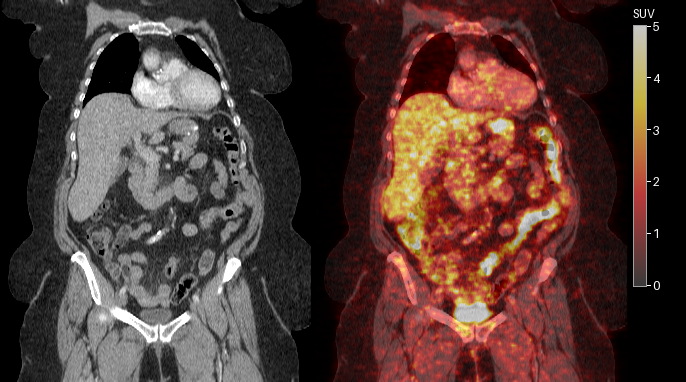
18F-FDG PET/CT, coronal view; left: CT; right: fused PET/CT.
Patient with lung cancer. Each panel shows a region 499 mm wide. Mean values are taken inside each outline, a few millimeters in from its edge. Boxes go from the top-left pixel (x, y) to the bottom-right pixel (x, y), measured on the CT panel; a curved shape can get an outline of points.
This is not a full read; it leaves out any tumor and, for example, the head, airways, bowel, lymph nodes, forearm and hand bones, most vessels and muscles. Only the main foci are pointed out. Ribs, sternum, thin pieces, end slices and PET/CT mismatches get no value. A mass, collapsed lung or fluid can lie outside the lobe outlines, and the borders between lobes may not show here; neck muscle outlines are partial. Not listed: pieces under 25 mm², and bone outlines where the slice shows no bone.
The plane lies in the middle of the trunk.
Urinary bladder (140, 309) to (170, 323): peak over SUV 5, where the scale ends. Gallbladder: outline (122, 157) (123, 157) (123, 158) (124, 159) (126, 159) (126, 164) (125, 165) (125, 168) (124, 168) (121, 170) (121, 171) (119, 174) (119, 175) (117, 175) (116, 176) (116, 177) (115, 178) (115, 181) (114, 182) (114, 183) (112, 183) (111, 184) (110, 184) (110, 182) (111, 182) (112, 181) (112, 178) (115, 178) (117, 175) (117, 172) (118, 171) (118, 165) (119, 164) (119, 161) (120, 160) (120, 159) (121, 159) (122, 158). Liver, (68, 94) to (180, 222), SUVmean about 3.3. Right lower lobe at (83, 97) to (90, 106). The right middle lobe is at (85, 67) to (135, 96), SUVmean about 0.7. The left upper lobe is at outline (179, 36) (189, 39) (203, 52) (215, 69) (218, 80) (209, 72) (191, 63) (175, 38), SUVmean about 0.5. Right upper lobe, (96, 34) to (138, 66), SUVmean about 0.6. The pancreas is at (141, 163) to (157, 190) and (172, 142) to (193, 160), SUVmean about 2.2. Stomach (169, 118) to (198, 145): SUVmean about 4.2; within 1 cm of its outline or inside it: peak over SUV 5, where the scale ends. Myocardium (168, 69) to (219, 111): SUVmean about 2.2. Right atrium, (130, 71) to (159, 108), SUVmean about 1.9. Left ventricle (185, 75) to (215, 104): SUVmean about 1.9. The right ventricle is at (157, 60) to (187, 108), SUVmean about 2.0. The aorta is at (143, 52) to (157, 68), SUVmean about 1.6. Left external iliac or femoral artery: (192, 294) to (199, 302). Right common iliac artery at (148, 232) to (161, 242). Right external iliac artery: (119, 286) to (125, 295). The left external iliac or femoral vein is at (190, 300) to (196, 312). The right external iliac or femoral vein is at (119, 294) to (126, 304). Portal and splenic vein, outline (138, 133) (140, 135) (140, 145) (158, 155) (159, 160) (156, 164) (146, 162) (136, 153) (133, 137) and (172, 152) to (178, 160), SUVmean about 2.0. Right gluteus medius, (65, 273) to (79, 306), SUVmean about 1.2. Right gluteus minimus, (77, 266) to (89, 302), SUVmean about 1.0. Left iliopsoas, (200, 266) to (226, 336), SUVmean about 1.0. Right iliopsoas, (92, 266) to (116, 306) and (88, 324) to (103, 347), SUVmean about 1.1. Left pubic bone (159, 313) to (189, 342): SUVmean about 1.8. Left ilium (224, 257) to (239, 282): SUVmean about 1.8. Right hip bone outline (115, 307) (130, 313) (149, 326) (156, 326) (156, 340) (147, 342) (140, 330) (113, 314) (112, 311): SUVmean about 2.3. Right ilium outline (77, 251) (83, 253) (93, 273) (99, 302) (94, 300) (82, 266) (71, 259) (72, 255): SUVmean about 2.2. Right femur: (99, 315) to (104, 319). The sternum is at (137, 22) to (168, 33). The right ribs are at (110, 34) to (117, 40) and (97, 49) to (103, 53) and (90, 64) to (95, 68) and (85, 79) to (90, 85) and (80, 94) to (84, 100) and (74, 110) to (79, 117) and (70, 133) to (74, 139) and (71, 152) to (75, 160). The left ribs are at (186, 36) to (194, 40) and (202, 49) to (207, 55) and (214, 64) to (218, 70) and (220, 82) to (225, 89) and (227, 99) to (231, 106) and (233, 116) to (239, 126) and (241, 140) to (245, 151).
There is also increased uptake at (197, 208) to (238, 244), (165, 253) to (180, 274), (234, 163) to (242, 181), (96, 240) to (103, 248) and (82, 228) to (87, 231) (brightest of these: peak over SUV 5, where the scale ends), outside the named organs. Uptake is also increased at (232, 140) to (240, 158) (peak over SUV 5, where the scale ends).